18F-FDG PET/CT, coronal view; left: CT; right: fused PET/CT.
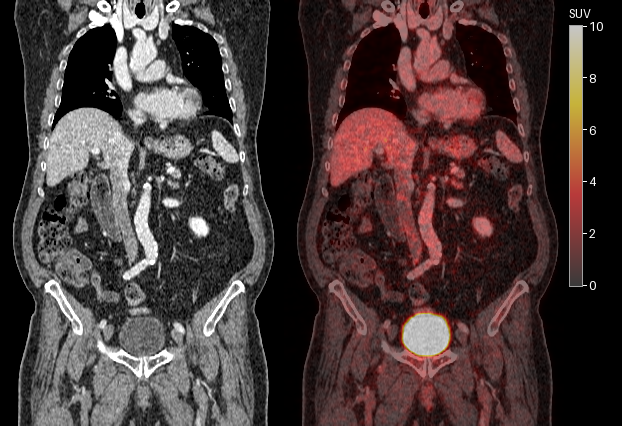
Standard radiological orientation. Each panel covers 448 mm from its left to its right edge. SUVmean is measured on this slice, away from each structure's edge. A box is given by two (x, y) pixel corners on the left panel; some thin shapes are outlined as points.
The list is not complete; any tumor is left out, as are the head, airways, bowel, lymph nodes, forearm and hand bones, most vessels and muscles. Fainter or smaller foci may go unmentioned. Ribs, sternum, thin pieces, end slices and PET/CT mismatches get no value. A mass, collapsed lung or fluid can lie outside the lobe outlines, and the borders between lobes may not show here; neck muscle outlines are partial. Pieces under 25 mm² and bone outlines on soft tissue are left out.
The plane lies in the middle of the trunk.
[{"structure": "left adrenal gland", "location": "(168, 180)-(178, 187)"}, {"structure": "urinary bladder", "location": "(119, 317)-(163, 354)", "uptake": "peak over SUV 10, where the scale ends"}, {"structure": "left kidney", "location": "(189, 218)-(207, 235)"}, {"structure": "liver", "location": "(46, 109)-(122, 185)", "uptake": "SUVmean about 2.9"}, {"structure": "left lower lobe", "location": "(206, 111)-(231, 121)"}, {"structure": "right lower lobe", "location": "outline (75, 99) (95, 99) (96, 101) (102, 101) (103, 103) (107, 103) (108, 105) (112, 105) (113, 107) (121, 107) (121, 112) (119, 113) (119, 115) (117, 115) (116, 117) (115, 117) (115, 116) (113, 115) (112, 113) (110, 112) (108, 112) (107, 110) (101, 110) (100, 108) (95, 108) (94, 106) (80, 106) (79, 108) (73, 108) (72, 110) (68, 110) (67, 112) (65, 113) (63, 113) (62, 115) (61, 115) (60, 117) (59, 117) (58, 119) (56, 120) (55, 123) (53, 124) (53, 127) (54, 116) (56, 115) (56, 111) (58, 110) (59, 108) (59, 105) (61, 104) (61, 101) (74, 101)", "uptake": "SUVmean about 0.5, well below the liver"}, {"structure": "right middle lobe", "location": "(61, 81)-(121, 106)", "uptake": "SUVmean about 0.7, well below the liver"}, {"structure": "left upper lobe", "location": "(172, 24)-(231, 113)", "uptake": "SUVmean about 0.5, well below the liver"}, {"structure": "right upper lobe", "location": "(64, 24)-(115, 83)", "uptake": "SUVmean about 0.5, well below the liver"}, {"structure": "pancreas", "location": "(171, 169)-(180, 177)"}, {"structure": "spleen", "location": "(212, 131)-(237, 162)", "uptake": "SUVmean about 2.1, below the liver"}, {"structure": "stomach", "location": "(150, 135)-(191, 159)", "uptake": "SUVmean about 2.6, similar to the liver"}, {"structure": "left thyroid lobe", "location": "(139, 6)-(157, 29)", "uptake": "SUVmean about 1.7, below the liver"}, {"structure": "right thyroid lobe", "location": "(123, 0)-(138, 27)", "uptake": "SUVmean about 2.0, below the liver"}, {"structure": "myocardium", "location": "(174, 86)-(198, 121)", "uptake": "SUVmean about 2.5, similar to the liver"}, {"structure": "left atrium", "location": "(136, 88)-(178, 119)", "uptake": "SUVmean about 2.2, below the liver"}, {"structure": "right atrium", "location": "(130, 109)-(142, 119)"}, {"structure": "left ventricle", "location": "(171, 92)-(187, 117)", "uptake": "SUVmean about 2.6, similar to the liver"}, {"structure": "aorta", "location": "(134, 188)-(156, 262) and (130, 43)-(156, 70)", "uptake": "SUVmean about 2.2, below the liver"}, {"structure": "left external iliac artery", "location": "(174, 323)-(184, 333)"}, {"structure": "right iliac artery", "location": "(122, 261)-(148, 279)", "uptake": "SUVmean about 1.7, below the liver"}, {"structure": "right external iliac artery", "location": "(99, 319)-(105, 327)"}, {"structure": "left external iliac or femoral vein", "location": "(171, 328)-(182, 344)", "uptake": "SUVmean about 0.9, well below the liver"}, {"structure": "right external iliac or femoral vein", "location": "(103, 325)-(112, 341)", "uptake": "SUVmean about 0.9, well below the liver"}, {"structure": "inferior vena cava", "location": "(109, 135)-(137, 262) and (130, 116)-(144, 127)", "uptake": "SUVmean about 2.2, below the liver"}, {"structure": "portal and splenic vein", "location": "(89, 146)-(99, 153) and (166, 167)-(174, 174)"}, {"structure": "pulmonary artery", "location": "(136, 60)-(165, 82)", "uptake": "SUVmean about 2.1, below the liver"}, {"structure": "left gluteus medius", "location": "(234, 300)-(243, 333)"}, {"structure": "right gluteus medius", "location": "(44, 312)-(49, 324)"}, {"structure": "left gluteus minimus", "location": "(219, 302)-(237, 339)", "uptake": "SUVmean about 0.7"}, {"structure": "right gluteus minimus", "location": "(50, 297)-(62, 329)", "uptake": "SUVmean about 0.7"}, {"structure": "left iliopsoas", "location": "outline (226, 285) (228, 286) (224, 296) (205, 319) (201, 328) (205, 336) (214, 338) (214, 346) (218, 355) (217, 372) (214, 378) (207, 378) (201, 369) (199, 353) (187, 337) (186, 328) (194, 313) (210, 298) (215, 297)", "uptake": "SUVmean about 0.9"}, {"structure": "right iliopsoas", "location": "outline (65, 295) (77, 300) (88, 308) (93, 315) (98, 335) (86, 348) (80, 339) (83, 325) (70, 307) and (66, 353)-(84, 380)", "uptake": "SUVmean about 0.8"}, {"structure": "left ilium", "location": "outline (235, 280) (241, 281) (243, 290) (227, 302) (220, 318) (215, 323) (213, 331) (209, 335) (205, 335) (205, 321) (226, 296) (232, 281)", "uptake": "SUVmean about 1.4"}, {"structure": "left pubic bone", "location": "(144, 349)-(172, 376)", "uptake": "SUVmean about 1.8"}, {"structure": "right ilium", "location": "outline (49, 280) (56, 281) (69, 307) (79, 319) (82, 328) (80, 335) (73, 331) (72, 323) (62, 311) (56, 298) (50, 292) (47, 292) (44, 285)", "uptake": "SUVmean about 1.2"}, {"structure": "right pubic bone", "location": "outline (98, 342) (102, 343) (106, 350) (111, 353) (122, 349) (130, 357) (141, 358) (140, 376) (131, 371) (127, 365) (112, 359) (105, 352) (100, 352) (97, 346)", "uptake": "SUVmean about 2.1"}, {"structure": "left clavicle", "location": "(166, 0)-(178, 10)", "uptake": "SUVmean about 1.0"}, {"structure": "right clavicle", "location": "(97, 0)-(109, 12)", "uptake": "SUVmean about 1.0"}, {"structure": "right ribs", "location": "(89, 21)-(102, 27) and (76, 30)-(85, 37) and (64, 45)-(72, 52) and (59, 60)-(66, 68) and (56, 79)-(62, 89) and (54, 96)-(60, 106) and (48, 114)-(53, 125) and (43, 137)-(47, 147) and (42, 161)-(44, 170) and (38, 188)-(42, 194)"}, {"structure": "left ribs", "location": "(175, 21)-(191, 25) and (197, 24)-(206, 31) and (213, 34)-(222, 42) and (219, 49)-(227, 55) and (222, 64)-(227, 72) and (225, 79)-(229, 89) and (229, 98)-(234, 112) and (234, 124)-(239, 134) and (240, 152)-(244, 160) and (243, 184)-(247, 194)"}]